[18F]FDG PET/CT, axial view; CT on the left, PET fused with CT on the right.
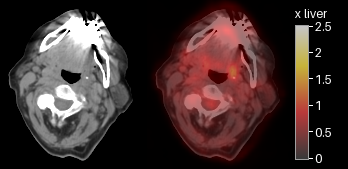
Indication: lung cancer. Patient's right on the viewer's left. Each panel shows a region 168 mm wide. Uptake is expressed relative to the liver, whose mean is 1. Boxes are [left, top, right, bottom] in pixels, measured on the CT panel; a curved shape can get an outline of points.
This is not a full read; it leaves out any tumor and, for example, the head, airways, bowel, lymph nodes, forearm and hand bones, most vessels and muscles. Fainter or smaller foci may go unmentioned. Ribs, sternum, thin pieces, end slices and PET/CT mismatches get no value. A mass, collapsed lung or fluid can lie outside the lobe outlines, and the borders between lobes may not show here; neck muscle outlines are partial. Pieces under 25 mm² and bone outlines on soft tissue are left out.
Level of the upper cervical spine.
| Structure | Location |
|---|---|
| cervical vertebrae (parts of two levels) | [45, 85, 84, 125] and [38, 95, 52, 107] |